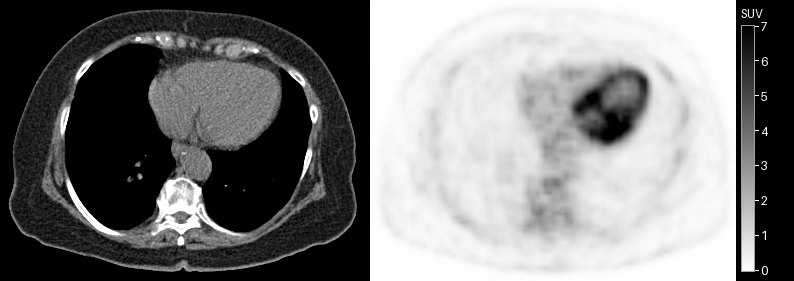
PET/CT with FDG, axial view; CT on the left, PET in inverted gray scale on the right.
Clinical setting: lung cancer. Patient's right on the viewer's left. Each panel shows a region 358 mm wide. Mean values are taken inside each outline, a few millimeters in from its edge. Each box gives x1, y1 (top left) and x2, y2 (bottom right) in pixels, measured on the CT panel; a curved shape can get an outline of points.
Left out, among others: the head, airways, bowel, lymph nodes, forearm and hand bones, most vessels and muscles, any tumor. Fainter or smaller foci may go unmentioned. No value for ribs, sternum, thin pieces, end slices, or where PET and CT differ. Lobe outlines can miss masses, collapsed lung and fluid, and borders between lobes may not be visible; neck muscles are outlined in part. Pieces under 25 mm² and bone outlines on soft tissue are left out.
Chest.
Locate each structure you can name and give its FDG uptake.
| Structure | Location | Uptake |
|---|---|---|
| left lower lobe | x1=203 y1=109 x2=309 y2=231 | SUVmean 0.7 |
| right lower lobe | x1=66 y1=90 x2=174 y2=228 | SUVmean 0.7 |
| right middle lobe | x1=75 y1=44 x2=160 y2=102 | SUVmean 0.5 |
| left upper lobe | x1=283 y1=70 x2=306 y2=111 | - |
| myocardium | outline 253,67 268,70 276,76 280,86 279,106 268,125 248,142 234,146 218,145 210,139 209,133 239,135 263,117 272,102 272,83 265,75 249,75 208,110 203,123 201,104 230,78 | SUVmean 5.4 |
| right atrium | x1=147 y1=73 x2=199 y2=131 | SUVmean 2.0 |
| left ventricle | x1=204 y1=75 x2=272 y2=135 | SUVmean 5.0 |
| right ventricle | x1=180 y1=59 x2=252 y2=105 | SUVmean 2.1 |
| aorta | x1=181 y1=147 x2=211 y2=180 | SUVmean 2.0 |
| left deep back muscles | x1=186 y1=229 x2=225 y2=245 | SUVmean 1.0 |
| right deep back muscles | x1=136 y1=229 x2=175 y2=245 | SUVmean 1.0 |
| vertebrae (parts of two levels) | x1=164 y1=178 x2=200 y2=203 and x1=167 y1=201 x2=194 y2=212 and x1=189 y1=216 x2=197 y2=220 and x1=152 y1=220 x2=200 y2=234 | - |
| right ribs | x1=75 y1=61 x2=91 y2=80 and x1=61 y1=107 x2=68 y2=134 and outline 67,180 77,199 99,224 122,234 109,234 96,228 73,202 and x1=156 y1=209 x2=164 y2=221 | - |
| left ribs | x1=289 y1=72 x2=303 y2=86 and x1=310 y1=106 x2=317 y2=123 and x1=300 y1=150 x2=311 y2=179 and x1=198 y1=207 x2=226 y2=232 | - |